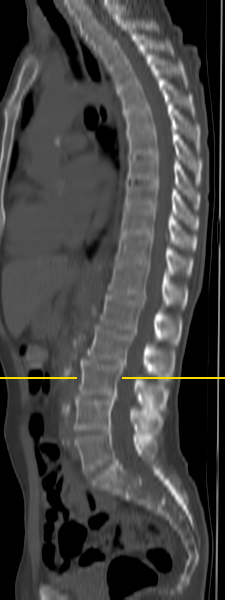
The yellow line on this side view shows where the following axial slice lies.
Level: L3.
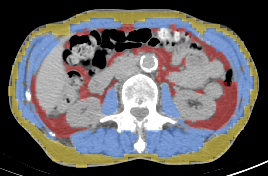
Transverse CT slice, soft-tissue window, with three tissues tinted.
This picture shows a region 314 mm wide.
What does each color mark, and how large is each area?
Blue: skeletal muscle, 108 cm²
Yellow: subcutaneous fat, 70 cm²
Red: visceral fat, 50 cm²